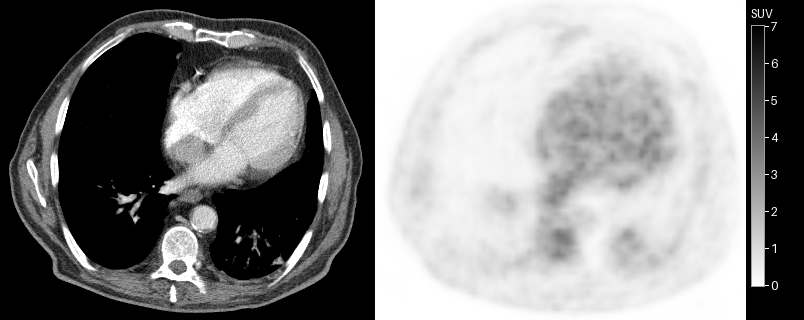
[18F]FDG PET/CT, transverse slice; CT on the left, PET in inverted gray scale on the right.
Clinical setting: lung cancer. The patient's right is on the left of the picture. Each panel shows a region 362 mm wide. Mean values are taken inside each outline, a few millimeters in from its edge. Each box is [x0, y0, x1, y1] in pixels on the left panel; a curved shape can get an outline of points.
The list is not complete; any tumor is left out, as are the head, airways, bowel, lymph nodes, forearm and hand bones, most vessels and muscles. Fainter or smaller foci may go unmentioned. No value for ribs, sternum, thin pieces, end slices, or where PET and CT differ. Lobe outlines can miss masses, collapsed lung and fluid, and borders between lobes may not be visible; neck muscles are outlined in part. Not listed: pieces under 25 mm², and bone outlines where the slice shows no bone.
Thoracic level.
| Structure | Location | Uptake |
|---|---|---|
| lower lobe of the left lung | [210, 174, 320, 281] | mean SUV 0.7 |
| lower lobe of the right lung | [59, 151, 171, 269] | mean SUV 0.6 |
| middle lobe of the right lung | [59, 33, 180, 167] | mean SUV 0.3 |
| upper lobe of the left lung | outline 313,91 320,113 323,157 320,176 289,179 286,173 279,174 298,162 307,149 307,107 | mean SUV 0.6 |
| heart muscle | outline 282,79 291,80 303,93 306,102 303,135 297,152 280,170 271,175 252,176 247,167 271,159 289,141 298,116 295,93 282,89 268,95 224,141 221,139 221,125 250,94 | mean SUV 2.0 |
| left atrium | [185, 144, 244, 183] | mean SUV 2.3 |
| right atrium | [165, 84, 217, 161] | mean SUV 2.3 |
| left ventricle | [225, 90, 297, 167] | mean SUV 2.4 |
| right ventricle | [198, 62, 284, 126] | mean SUV 1.9 |
| aorta | [190, 205, 217, 230] | mean SUV 1.3 |
| left paraspinal muscles | [178, 284, 224, 303] | mean SUV 0.7 |
| right paraspinal muscles | [124, 279, 169, 298] | mean SUV 0.6 |
| right scapula | [27, 161, 44, 204] | - |
| sternum | [196, 29, 227, 45] | - |
| vertebrae (parts of two levels) | [150, 227, 206, 292] and [170, 285, 175, 301] | mean SUV 2.6 |
| right ribs | [82, 34, 121, 67] and [56, 99, 67, 133] and [51, 154, 57, 186] and outline 64,228 69,231 75,244 86,257 89,266 94,269 88,269 78,260 65,238 | - |
| left ribs | [299, 59, 323, 101] and [324, 122, 329, 152] and [318, 174, 326, 203] and outline 307,233 311,233 311,235 297,261 288,272 271,286 268,286 277,281 287,269 287,262 | - |